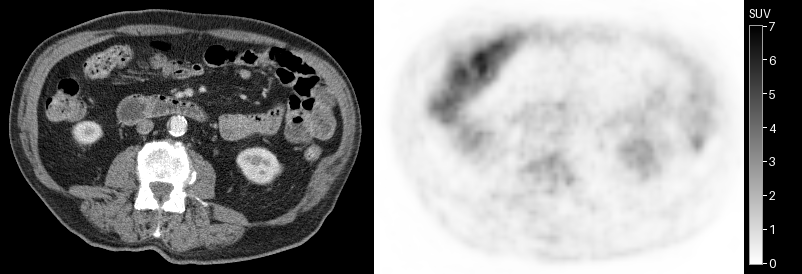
18F-FDG PET/CT, axial view; CT on the left, PET in inverted gray scale on the right.
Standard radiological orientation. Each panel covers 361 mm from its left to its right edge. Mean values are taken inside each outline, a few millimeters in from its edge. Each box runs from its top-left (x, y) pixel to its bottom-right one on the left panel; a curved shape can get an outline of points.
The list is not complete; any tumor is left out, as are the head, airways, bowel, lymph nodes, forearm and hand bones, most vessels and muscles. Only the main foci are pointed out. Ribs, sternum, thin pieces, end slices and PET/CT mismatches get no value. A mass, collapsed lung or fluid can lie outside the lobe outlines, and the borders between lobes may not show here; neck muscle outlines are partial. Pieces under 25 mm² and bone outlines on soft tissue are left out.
Abdominal level.
Outlined structures:
- Left kidney: (237, 148) to (281, 184); SUVmean 1.6
- Right kidney: (72, 121) to (102, 144); SUVmean 2.1
- Aorta: (168, 115) to (187, 136); SUVmean 1.1
- Inferior vena cava: (137, 120) to (153, 133)
- Left deep back muscles: (166, 206) to (236, 248); SUVmean 0.6
- Right deep back muscles: (85, 198) to (151, 239); SUVmean 0.6
- Left psoas: (192, 155) to (213, 196); SUVmean 0.9
- Right psoas: (108, 148) to (134, 187); SUVmean 0.7
- Vertebrae (parts of two levels): (134, 141) to (188, 211) and (143, 195) to (156, 208) and (195, 197) to (207, 205) and (165, 198) to (177, 211); SUVmean 1.4
Further areas of uptake in the abdomen or pelvis: (96, 41) to (132, 80), (79, 66) to (96, 85) and (68, 98) to (81, 108); highest among them: peak SUV 6.2 in this picture.